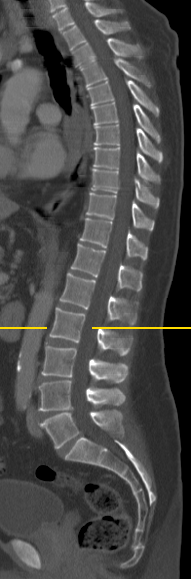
Sagittal CT along the spine; the yellow line, broken over the vertebra, marks the level of the next picture.
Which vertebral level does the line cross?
Level: L2.
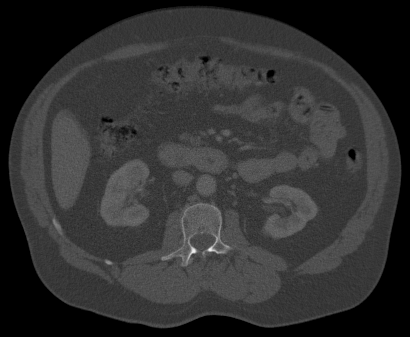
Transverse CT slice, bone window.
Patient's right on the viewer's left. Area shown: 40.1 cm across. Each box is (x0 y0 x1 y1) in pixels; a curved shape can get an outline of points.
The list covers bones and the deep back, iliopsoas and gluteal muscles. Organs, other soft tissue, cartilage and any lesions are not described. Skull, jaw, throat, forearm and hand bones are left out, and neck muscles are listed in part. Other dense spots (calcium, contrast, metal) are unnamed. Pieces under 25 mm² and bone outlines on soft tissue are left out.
[{"structure": "L2 vertebra", "location": "outline 198,203 218,209 220,240 231,250 226,253 208,251 216,238 205,231 189,238 195,253 191,254 186,265 181,265 182,257 175,254 162,259 184,244 182,215 188,206"}, {"structure": "right 11th rib", "location": "(53 220 61 234)"}, {"structure": "left deep back muscles", "location": "(212 254 275 299)"}, {"structure": "right deep back muscles", "location": "(125 263 200 301)"}, {"structure": "left psoas", "location": "(224 211 241 240)"}, {"structure": "right psoas", "location": "(165 214 178 247)"}]